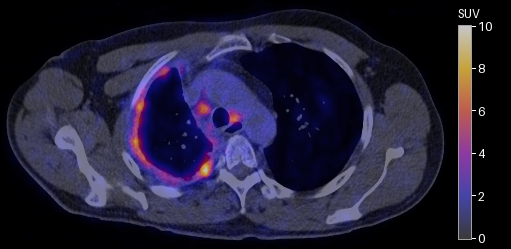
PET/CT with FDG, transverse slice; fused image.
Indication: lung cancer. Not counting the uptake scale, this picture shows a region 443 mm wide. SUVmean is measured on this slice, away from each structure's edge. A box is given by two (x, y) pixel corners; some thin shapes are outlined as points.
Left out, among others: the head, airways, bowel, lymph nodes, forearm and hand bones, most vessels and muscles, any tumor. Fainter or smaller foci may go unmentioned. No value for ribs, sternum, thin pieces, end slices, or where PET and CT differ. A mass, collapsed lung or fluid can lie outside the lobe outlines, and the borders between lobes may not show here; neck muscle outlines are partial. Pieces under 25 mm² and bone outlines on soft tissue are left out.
Thoracic level.
Left lower lobe (264, 142)-(348, 189): SUVmean 0.5. Left upper lobe, (243, 44)-(362, 153), SUVmean 0.5. Right upper lobe, (138, 70)-(211, 180), SUVmean 0.9 away from the focus. The aorta is at (208, 71)-(276, 144), SUVmean 1.7. Left deep back muscles (248, 188)-(276, 213): SUVmean 0.8. The right deep back muscles are at (200, 187)-(237, 213), SUVmean 0.9. The left scapula is at outline (399, 147) (403, 150) (402, 154) (388, 162) (380, 182) (359, 204) (360, 215) (328, 222) (330, 214) (354, 205) (378, 181) (384, 170) (387, 150), SUVmean 0.8. Right scapula outline (66, 125) (76, 131) (89, 163) (98, 173) (127, 182) (135, 191) (143, 192) (145, 208) (137, 199) (117, 190) (110, 190) (102, 205) (86, 200) (90, 186) (77, 167) (75, 154) (60, 148) (55, 142) (57, 131): SUVmean 0.8. The sternum is at (207, 34)-(250, 60). Vertebrae (parts of two levels) (226, 136)-(256, 167) and outline (224, 171) (237, 181) (243, 181) (246, 177) (248, 179) (259, 177) (259, 180) (243, 194) (243, 204) (237, 191) (230, 184) (223, 180) (215, 181) and (248, 173)-(257, 178) and (261, 187)-(273, 198): SUVmean 1.6. Right ribs: outline (173, 51) (176, 51) (150, 76) (143, 86) (136, 104) (133, 106) (134, 98) (145, 75) (161, 58) and (123, 153)-(143, 178) and (215, 157)-(224, 170) and (152, 187)-(180, 195). The left ribs are at (276, 36)-(289, 43) and (326, 51)-(352, 78) and (361, 106)-(371, 149) and outline (352, 167) (347, 179) (339, 186) (329, 192) (313, 196) (314, 193) (319, 192) (324, 186) and (261, 171)-(293, 195).
Focal uptake at the edge of the right upper lobe, at (183, 151)-(213, 180): peak above SUV 10, the top of the scale. An area of increased uptake lies in the chest, right of the midline, next to the right upper lobe, covering (129, 88)-(179, 184); peak SUV 7.8 in this picture. There is a focus of increased uptake in the chest, right of the midline, next to the right upper lobe (peak SUV 6.7 in this picture), at (195, 100)-(211, 116). A focus of increased uptake lies in the chest, near the midline, next to the aorta, at (228, 111)-(240, 124); peak SUV 6.4 in this picture. A focus of increased uptake lies in the chest, right of the midline, next to the right upper lobe and a right rib, at (155, 66)-(170, 78); peak SUV 5.8 in this picture. There is a focus of increased uptake in the chest, right of the midline, next to the right upper lobe (peak SUV 4.0 in this picture), at (208, 135)-(217, 145).